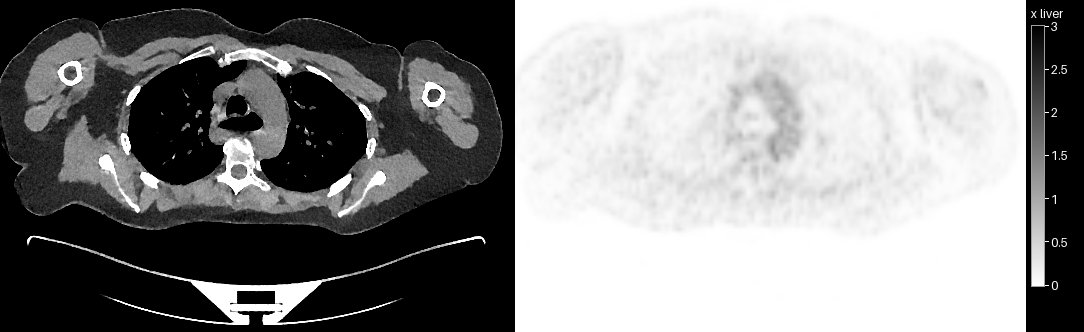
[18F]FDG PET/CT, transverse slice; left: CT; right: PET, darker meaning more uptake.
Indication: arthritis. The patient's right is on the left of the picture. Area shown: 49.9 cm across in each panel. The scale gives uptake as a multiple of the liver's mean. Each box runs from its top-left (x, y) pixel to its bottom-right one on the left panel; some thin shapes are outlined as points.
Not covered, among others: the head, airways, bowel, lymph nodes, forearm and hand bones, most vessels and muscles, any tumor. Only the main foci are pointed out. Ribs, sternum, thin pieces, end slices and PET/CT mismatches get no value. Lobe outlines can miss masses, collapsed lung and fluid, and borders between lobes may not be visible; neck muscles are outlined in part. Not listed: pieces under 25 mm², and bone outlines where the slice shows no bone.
The slice passes through the chest.
Anatomy and uptake:
- Left lower lobe: (261, 149) to (338, 192); mean uptake 0.2 times the liver's
- Right lower lobe: outline (221, 155) (217, 165) (200, 179) (186, 183) (169, 183) (158, 179) (179, 167) (203, 167) (214, 163)
- Left upper lobe: (276, 71) to (367, 179); mean uptake 0.2 times the liver's
- Right upper lobe: (127, 57) to (246, 177); mean uptake 0.2 times the liver's
- Aorta: (238, 69) to (287, 159); mean uptake 0.8 times the liver's
- Left deep back muscles: (240, 187) to (273, 208); mean uptake 0.4 times the liver's
- Right deep back muscles: (198, 184) to (231, 204); mean uptake 0.4 times the liver's
- Left humerus: (422, 81) to (446, 106); mean uptake 0.1 times the liver's
- Right humerus: (58, 60) to (82, 85); mean uptake 0.3 times the liver's
- Left scapula: outline (378, 172) (384, 173) (384, 182) (368, 189) (355, 208) (345, 212) (343, 215) (339, 215) (342, 210) (347, 209) (361, 199) (368, 184)
- Right scapula: outline (104, 155) (108, 155) (111, 160) (120, 189) (137, 206) (137, 211) (124, 199) (123, 193) (116, 185) (115, 178) (108, 171) (100, 168) (100, 158)
- Sternum: (225, 48) to (282, 70)
- Vertebra: (219, 140) to (268, 195); mean uptake 0.5 times the liver's
- Right ribs: (180, 48) to (208, 63) and (126, 85) to (139, 104) and (121, 133) to (130, 154) and (140, 172) to (160, 188)
- Left ribs: (281, 63) to (290, 72) and (306, 65) to (330, 80) and (358, 104) to (370, 118) and (366, 138) to (374, 157) and (256, 161) to (261, 171) and (328, 175) to (350, 195)